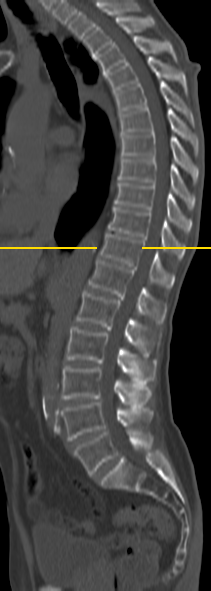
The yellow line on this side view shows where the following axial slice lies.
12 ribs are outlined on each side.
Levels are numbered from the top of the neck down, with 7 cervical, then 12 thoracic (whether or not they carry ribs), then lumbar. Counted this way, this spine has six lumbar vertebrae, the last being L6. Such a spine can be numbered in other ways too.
The slice is at T12.
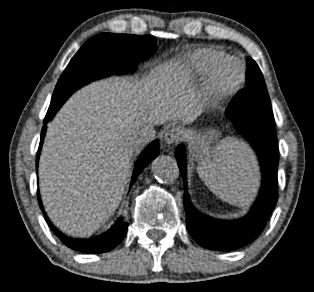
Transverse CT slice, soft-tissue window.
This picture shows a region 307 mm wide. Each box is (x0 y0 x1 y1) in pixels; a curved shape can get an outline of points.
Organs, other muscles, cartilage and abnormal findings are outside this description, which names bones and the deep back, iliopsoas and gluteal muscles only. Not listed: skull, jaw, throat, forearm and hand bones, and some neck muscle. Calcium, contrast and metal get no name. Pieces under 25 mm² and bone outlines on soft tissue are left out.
Structures:
Part of T11: (149 244 170 270)
T12 vertebra: (133 186 179 243)
Left 6th rib: (254 58 262 71)
Left 7th rib: (273 101 281 125)
Left 8th rib: (279 140 287 156)
Left 9th rib: (279 169 284 188)
Left 10th rib: (266 207 279 234)
Left 11th rib: (220 252 244 259)
Left 12th rib: (178 225 186 240)
Right 6th rib: (60 49 73 68)
Right 7th rib: (40 94 50 117)
Right 8th rib: (31 134 39 153)
Right 9th rib: (29 174 36 193)
Right 10th rib: (39 215 55 242)
Right 11th rib: (74 255 98 262)
Right 12th rib: (126 227 135 244)
Sternum: (155 32 173 36)
Left deep back muscles: (163 249 218 271)
Right deep back muscles: (103 251 152 271)